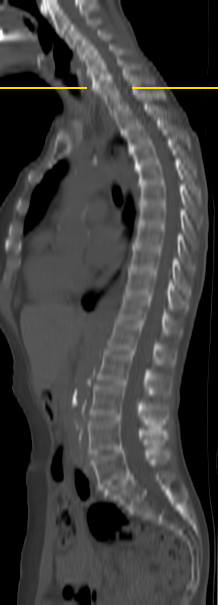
Sagittal CT along the spine; the yellow line, broken over the vertebra, marks the level of the next picture.
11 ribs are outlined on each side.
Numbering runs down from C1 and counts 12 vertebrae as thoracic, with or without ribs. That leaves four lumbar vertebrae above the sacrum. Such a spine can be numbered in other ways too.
The line crosses the C7 vertebral body.
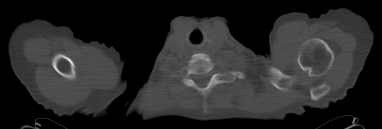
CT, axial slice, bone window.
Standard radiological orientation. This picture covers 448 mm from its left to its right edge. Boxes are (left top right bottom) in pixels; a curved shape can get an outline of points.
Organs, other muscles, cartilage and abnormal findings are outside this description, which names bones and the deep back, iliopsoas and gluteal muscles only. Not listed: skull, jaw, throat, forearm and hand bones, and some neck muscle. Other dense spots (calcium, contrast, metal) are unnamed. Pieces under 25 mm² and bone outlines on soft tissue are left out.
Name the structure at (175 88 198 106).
Right deep back muscles.
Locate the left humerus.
At (297 38 333 77).
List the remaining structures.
C7 vertebra: (171 55 214 76) and (183 80 208 96)
Left scapula: (311 83 328 99)
Left deep back muscles: (210 87 231 107)
Part of T1: (206 72 234 89) and (184 79 194 83)
Left clavicle: (270 69 298 90)
Right humerus: (52 54 75 79)
Part of C6: (192 54 203 58)
Left 1st rib: (234 72 243 77)